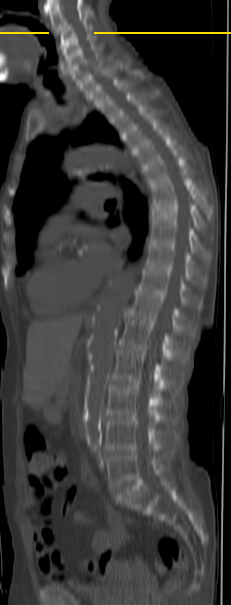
The yellow line on this side view shows where the following axial slice lies.
The line crosses the C3 vertebral body.
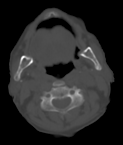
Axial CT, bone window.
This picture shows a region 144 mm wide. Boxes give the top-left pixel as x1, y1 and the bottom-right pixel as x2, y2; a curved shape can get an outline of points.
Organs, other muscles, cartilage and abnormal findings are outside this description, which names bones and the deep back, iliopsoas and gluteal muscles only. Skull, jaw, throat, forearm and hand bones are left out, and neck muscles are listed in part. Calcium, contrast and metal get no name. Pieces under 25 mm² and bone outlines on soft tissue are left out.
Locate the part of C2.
At x1=53 y1=80 x2=63 y2=86.
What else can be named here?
C3 vertebra: x1=40 y1=87 x2=83 y2=113